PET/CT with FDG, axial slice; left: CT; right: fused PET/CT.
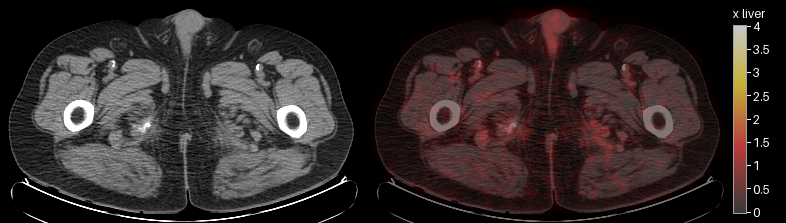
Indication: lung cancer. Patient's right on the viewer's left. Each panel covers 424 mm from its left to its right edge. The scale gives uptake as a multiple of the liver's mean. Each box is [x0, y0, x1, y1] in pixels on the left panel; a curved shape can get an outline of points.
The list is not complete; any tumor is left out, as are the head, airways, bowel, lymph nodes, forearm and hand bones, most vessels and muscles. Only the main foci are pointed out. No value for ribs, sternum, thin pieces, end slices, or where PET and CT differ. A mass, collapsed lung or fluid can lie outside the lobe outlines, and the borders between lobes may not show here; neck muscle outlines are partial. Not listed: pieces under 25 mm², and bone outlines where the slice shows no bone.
Upper thighs.
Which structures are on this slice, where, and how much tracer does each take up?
| Structure | Location | Uptake |
|---|---|---|
| left gluteus maximus | [215, 149, 308, 195] | about 0.3 x liver |
| right gluteus maximus | [59, 146, 159, 194] | about 0.3 x liver |
| right ischium | [141, 122, 149, 130] | - |
| left femur | [277, 105, 306, 137] | about 0.2 x liver |
| right femur | [64, 100, 93, 131] | about 0.3 x liver |